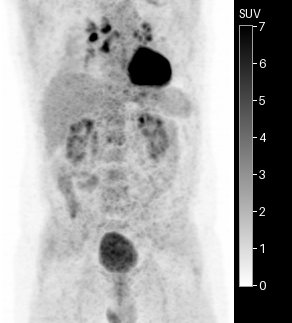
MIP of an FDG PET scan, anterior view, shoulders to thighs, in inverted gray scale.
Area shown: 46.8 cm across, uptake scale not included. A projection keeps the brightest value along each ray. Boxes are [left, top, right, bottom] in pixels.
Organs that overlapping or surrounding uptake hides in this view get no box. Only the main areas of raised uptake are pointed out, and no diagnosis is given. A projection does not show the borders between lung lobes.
Organs that stand out:
Heart: [95, 41, 172, 95]; peak above the display maximum of SUV 7
Liver: [39, 71, 145, 164]; around SUV 2.4 as projected
Spleen: [134, 82, 192, 120]; around SUV 2.0 as projected
Left kidney: [132, 108, 174, 164]; peak above the display maximum of SUV 7
Right kidney: [59, 112, 98, 169]; SUV up to 6.4 here
Increased uptake in the chest covers [83, 15, 123, 63] (peak above the display maximum of SUV 7). A focus of increased uptake lies in the left lung field, in or next to the upper lobe of the left lung, at [132, 21, 152, 45]; SUV up to 6.5 here. A focus of increased uptake lies in the chest, left of the midline, at [147, 0, 156, 5]; SUV up to 3.3 here.
Further areas of uptake project over the abdomen or pelvis at [99, 231, 136, 272]; SUV up to 6.6 here.